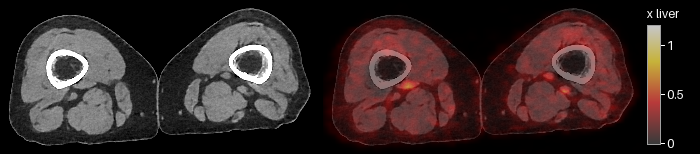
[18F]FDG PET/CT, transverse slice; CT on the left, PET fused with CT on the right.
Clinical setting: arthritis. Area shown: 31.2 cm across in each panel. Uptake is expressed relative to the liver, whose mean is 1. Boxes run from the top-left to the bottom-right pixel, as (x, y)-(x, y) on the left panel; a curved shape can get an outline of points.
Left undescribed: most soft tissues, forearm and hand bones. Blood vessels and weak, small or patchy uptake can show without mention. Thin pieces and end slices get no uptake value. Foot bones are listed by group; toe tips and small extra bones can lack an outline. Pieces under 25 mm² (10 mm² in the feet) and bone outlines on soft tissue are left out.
Thigh level.
Structures:
- Left femur: (229, 43)-(272, 83); mean uptake 0.1 times the liver's
- Right femur: (46, 48)-(88, 88); mean uptake 0.1 times the liver's